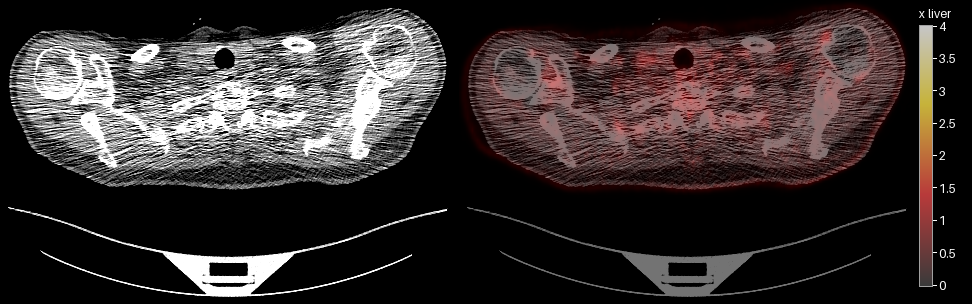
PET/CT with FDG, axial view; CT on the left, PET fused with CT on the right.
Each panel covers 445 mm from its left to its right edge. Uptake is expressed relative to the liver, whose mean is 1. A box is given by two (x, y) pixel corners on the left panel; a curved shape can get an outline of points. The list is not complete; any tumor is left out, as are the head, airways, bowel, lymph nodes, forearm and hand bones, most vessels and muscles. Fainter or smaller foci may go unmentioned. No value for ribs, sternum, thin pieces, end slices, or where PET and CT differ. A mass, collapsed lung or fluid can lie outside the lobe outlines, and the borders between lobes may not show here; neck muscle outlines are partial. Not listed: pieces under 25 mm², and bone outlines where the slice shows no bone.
Lower neck and top of the chest.
Structures:
Left thyroid lobe: (230, 46)-(245, 57)
Right thyroid lobe: (201, 47)-(217, 64)
Left deep back muscles: (240, 128)-(271, 158); mean uptake 0.3 times the liver's
Right deep back muscles: (197, 130)-(228, 158); mean uptake 0.3 times the liver's
Left clavicle: (282, 37)-(315, 53); mean uptake 0.3 times the liver's
Right clavicle: (131, 44)-(158, 64); mean uptake 0.3 times the liver's
Left humerus: (361, 25)-(416, 79); mean uptake 0.2 times the liver's
Right humerus: (34, 47)-(83, 100); mean uptake 0.2 times the liver's
Left scapula: (346, 68)-(393, 158) and (305, 139)-(316, 148) and (318, 139)-(330, 144); mean uptake 0.4 times the liver's
Right scapula: outline (92, 55) (99, 56) (108, 65) (114, 86) (111, 107) (124, 114) (117, 116) (104, 112) (101, 115) (105, 141) (113, 154) (115, 166) (100, 158) (96, 141) (79, 123) (79, 118) (89, 107) (70, 103) (82, 82) (93, 81) (97, 76) (89, 63) and (154, 133)-(164, 143); mean uptake 0.5 times the liver's
Vertebrae (parts of two levels): (214, 88)-(248, 109) and (200, 111)-(223, 132) and (239, 111)-(266, 132); mean uptake 0.8 times the liver's
Right ribs: (171, 93)-(211, 110) and (174, 116)-(203, 132)
Left ribs: (272, 85)-(294, 98) and (252, 91)-(260, 95) and (262, 111)-(305, 126)